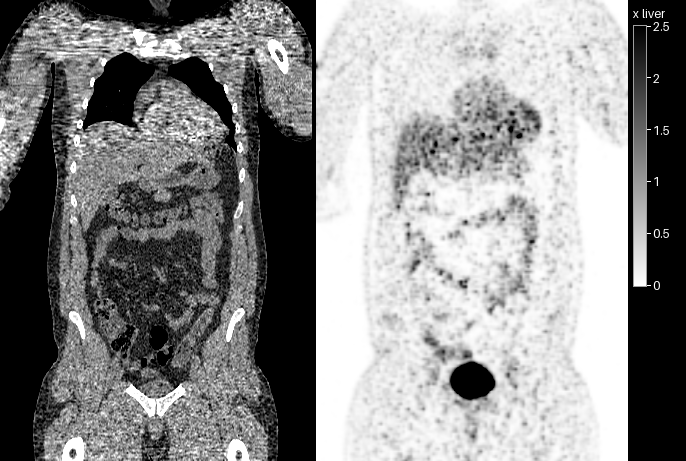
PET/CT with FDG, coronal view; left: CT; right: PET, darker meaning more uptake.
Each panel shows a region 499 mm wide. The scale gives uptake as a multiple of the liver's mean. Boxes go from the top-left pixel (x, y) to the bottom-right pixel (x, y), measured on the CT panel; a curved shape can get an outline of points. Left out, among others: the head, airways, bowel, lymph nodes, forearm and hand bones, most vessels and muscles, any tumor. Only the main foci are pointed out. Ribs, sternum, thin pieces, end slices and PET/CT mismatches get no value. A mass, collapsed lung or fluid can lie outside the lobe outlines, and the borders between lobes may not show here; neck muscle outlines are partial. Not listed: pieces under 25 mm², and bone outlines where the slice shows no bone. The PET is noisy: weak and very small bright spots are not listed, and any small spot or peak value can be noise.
The plane lies in the front part of the trunk.
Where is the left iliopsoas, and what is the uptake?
At (200, 319) to (229, 419); mean uptake 0.3 times the liver's.
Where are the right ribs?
At (101, 60) to (105, 65) and (90, 78) to (93, 85) and (82, 100) to (87, 109) and (77, 120) to (81, 128) and (74, 135) to (78, 145) and (70, 161) to (75, 172) and (71, 195) to (76, 205) and (70, 215) to (75, 221).
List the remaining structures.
Gallbladder: (98, 180) to (117, 205); mean uptake 0.5 times the liver's
Left ilium: outline (241, 307) (243, 309) (242, 317) (235, 323) (231, 331) (231, 337) (227, 341) (230, 318) (232, 317) (233, 312); mean uptake 0.6 times the liver's
Right femur: (62, 436) to (83, 460); mean uptake 0.2 times the liver's
Left upper lobe: outline (191, 59) (196, 59) (206, 64) (213, 81) (223, 89) (224, 97) (231, 108) (231, 122) (235, 129) (233, 135) (235, 150) (226, 142) (230, 130) (228, 126) (224, 125) (218, 113) (205, 101) (199, 99) (187, 85) (168, 74) (170, 67) (178, 66); mean uptake 0.2 times the liver's
Right middle lobe: (82, 91) to (137, 128); mean uptake 0.3 times the liver's
Sternum: (140, 38) to (180, 59)
Left ventricle: (191, 107) to (217, 142); mean uptake 1.3 times the liver's
Urinary bladder: (139, 378) to (171, 396); peak over 2.5 x liver, where the scale ends
Right atrium: (135, 88) to (152, 116); mean uptake 0.8 times the liver's
Right external iliac or femoral artery: (110, 357) to (117, 368)
Left gluteus minimus: (232, 328) to (241, 340)
Left femur: (227, 439) to (248, 460); mean uptake 0.2 times the liver's
Right iliopsoas: (80, 332) to (109, 418); mean uptake 0.2 times the liver's
Left ribs: (208, 63) to (212, 69) and (223, 85) to (227, 93) and (232, 104) to (235, 112) and (235, 123) to (239, 132) and (237, 142) to (241, 151) and (239, 168) to (243, 180) and (235, 202) to (242, 217)
Myocardium: outline (193, 100) (205, 102) (218, 114) (222, 124) (222, 134) (215, 144) (200, 144) (186, 132) (183, 126) (182, 111) (185, 104); mean uptake 0.9 times the liver's
Right ilium: (68, 312) to (84, 339); mean uptake 0.6 times the liver's
Left external iliac or femoral artery: (192, 354) to (199, 365)
Liver: (75, 123) to (206, 230); here 1.0 times the whole liver's mean
Right gluteus minimus: (73, 328) to (76, 341)
Right humerus: (0, 116) to (4, 128)
Right external iliac or femoral vein: (113, 366) to (123, 378)
Left gluteus medius: (238, 342) to (248, 369)
Left clavicle: (177, 34) to (180, 40)
Pancreas: (154, 190) to (171, 202)
Right clavicle: (132, 29) to (145, 44); mean uptake 0.6 times the liver's
Right pubic bone: (126, 385) to (154, 416); mean uptake 0.8 times the liver's
Portal and splenic vein: (138, 162) to (141, 164)
Stomach: (138, 162) to (219, 191); mean uptake 0.4 times the liver's
Right upper lobe: (93, 54) to (153, 93); mean uptake 0.2 times the liver's
Left external iliac or femoral vein: (190, 364) to (196, 381)
Right gluteus medius: (56, 366) to (60, 374)
Left pubic bone: (157, 385) to (184, 416); mean uptake 0.8 times the liver's
Left humerus: (268, 38) to (287, 74); mean uptake 0.2 times the liver's
Right ventricle: (144, 80) to (201, 147); mean uptake 1.0 times the liver's
Increased uptake in or close to the urinary bladder lies at (134, 361) to (178, 399); peak over 2.5 x liver, where the scale ends. The bladder's area of uptake on PET is larger than its outline on the CT.